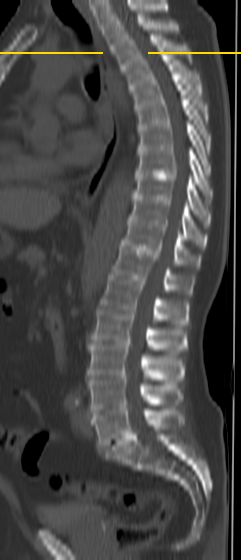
Sagittal CT along the spine; the yellow line, broken over the vertebra, marks the level of the next picture.
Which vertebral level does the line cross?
The line crosses the T3 vertebral body.
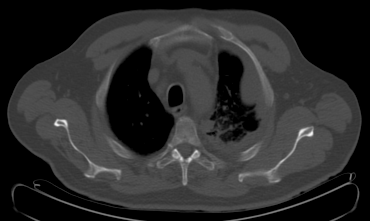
Axial CT, bone window.
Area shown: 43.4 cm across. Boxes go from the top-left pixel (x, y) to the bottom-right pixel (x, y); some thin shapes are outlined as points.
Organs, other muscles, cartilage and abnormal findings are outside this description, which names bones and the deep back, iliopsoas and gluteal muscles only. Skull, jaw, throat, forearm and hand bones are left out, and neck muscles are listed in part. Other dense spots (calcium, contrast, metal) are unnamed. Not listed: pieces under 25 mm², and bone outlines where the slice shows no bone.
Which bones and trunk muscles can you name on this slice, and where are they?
T3 vertebra: (172, 118) to (198, 145) and (176, 158) to (192, 184). Part of T4 at (157, 149) to (181, 167) and (189, 150) to (213, 169). The left 2nd rib is at outline (233, 37) (244, 45) (257, 61) (272, 92) (271, 105) (265, 101) (261, 80) (252, 58) (244, 49) (228, 40). Left 3rd rib at (240, 144) to (259, 160). Left 4th rib at (201, 147) to (224, 167). The right 2nd rib is at outline (111, 68) (103, 104) (101, 107) (98, 107) (96, 101) (97, 93). Right 3rd rib at (109, 139) to (131, 158). Right 4th rib at (148, 143) to (172, 166). The sternum is at (158, 25) to (209, 49). Left scapula: outline (306, 126) (312, 127) (312, 135) (298, 141) (293, 152) (279, 167) (278, 181) (272, 182) (263, 174) (247, 175) (239, 180) (238, 175) (244, 170) (267, 169) (282, 159) (291, 149) (298, 130). Right scapula: outline (58, 118) (68, 122) (71, 140) (79, 150) (95, 163) (120, 168) (120, 177) (105, 170) (92, 177) (86, 176) (84, 173) (88, 162) (71, 144) (66, 129) (54, 124). Left deep back muscles: (189, 164) to (215, 185). Right deep back muscles: (151, 163) to (179, 182).